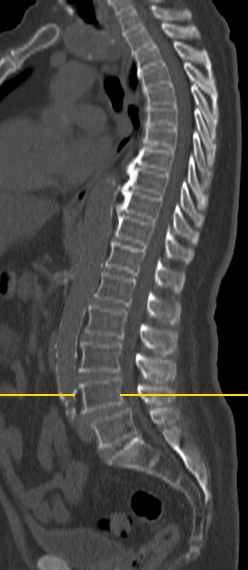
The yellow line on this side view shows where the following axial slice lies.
Level: L4.
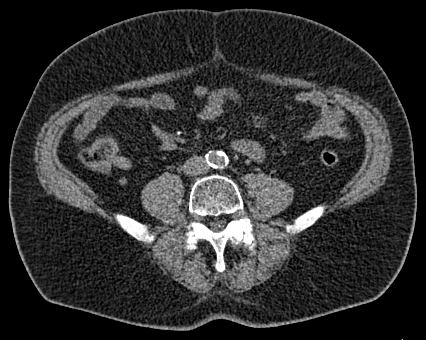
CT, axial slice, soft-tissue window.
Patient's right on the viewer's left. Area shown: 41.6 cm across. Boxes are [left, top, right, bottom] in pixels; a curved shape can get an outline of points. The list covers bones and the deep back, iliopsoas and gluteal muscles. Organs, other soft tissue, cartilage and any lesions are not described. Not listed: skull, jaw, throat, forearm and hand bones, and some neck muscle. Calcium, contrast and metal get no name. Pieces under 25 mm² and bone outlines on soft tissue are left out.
Structures:
L4 vertebra: [190, 176, 242, 215] and outline 243,218 249,219 250,227 241,224 239,227 250,243 237,240 233,235 228,238 222,248 224,269 217,270 217,253 209,240 197,238 193,244 195,247 190,246 197,227 191,224 221,233 230,222
Part of L5: [245, 230, 253, 240]
Left ilium: [287, 205, 326, 233]
Right ilium: [114, 213, 153, 241]
Left deep back muscles: [228, 230, 287, 287]
Right deep back muscles: [154, 236, 213, 289]
Left psoas: [247, 174, 290, 215]
Right psoas: [143, 174, 182, 220]